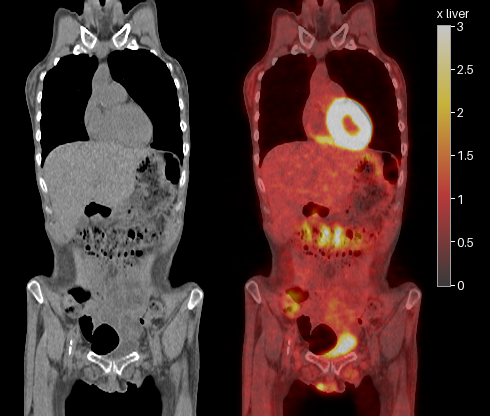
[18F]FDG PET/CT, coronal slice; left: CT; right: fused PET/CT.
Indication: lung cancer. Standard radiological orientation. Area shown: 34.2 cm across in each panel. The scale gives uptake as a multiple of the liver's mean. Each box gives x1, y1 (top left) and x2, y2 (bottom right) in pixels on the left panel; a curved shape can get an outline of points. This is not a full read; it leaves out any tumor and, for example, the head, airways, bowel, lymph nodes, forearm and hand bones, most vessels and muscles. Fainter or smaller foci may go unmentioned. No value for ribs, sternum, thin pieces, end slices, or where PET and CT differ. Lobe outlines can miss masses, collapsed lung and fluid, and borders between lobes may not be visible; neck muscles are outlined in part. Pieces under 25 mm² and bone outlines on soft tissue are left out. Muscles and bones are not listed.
The plane lies in the front part of the trunk.
Structures:
Bladder: x1=112 y1=354 x2=118 y2=357
Gallbladder: x1=76 y1=217 x2=87 y2=228
Liver: x1=44 y1=141 x2=151 y2=239; mean uptake on this slice 1.0 times the whole liver's mean
Lower lobe of the left lung: x1=151 y1=126 x2=181 y2=158; about 0.3 x liver
Lower lobe of the right lung: outline 66,135 79,135 80,137 86,137 87,140 70,140 57,143 48,150 41,160 41,144 56,141
Middle lobe of the right lung: x1=40 y1=99 x2=87 y2=143; about 0.3 x liver
Upper lobe of the left lung: x1=109 y1=49 x2=179 y2=138; about 0.3 x liver
Upper lobe of the right lung: x1=41 y1=54 x2=96 y2=108; about 0.3 x liver
Stomach with its contents: x1=112 y1=150 x2=170 y2=218; about 0.8 x liver
Heart muscle: outline 122,103 136,103 150,118 153,134 147,143 131,143 116,130 112,112; above the display maximum of 3 x liver
Right atrium: x1=83 y1=97 x2=104 y2=134; about 0.9 x liver
Left ventricle: x1=121 y1=109 x2=148 y2=140; above the display maximum of 3 x liver
Right ventricle: x1=95 y1=111 x2=127 y2=143; about 2.2 x liver
Aorta: x1=91 y1=66 x2=109 y2=106; about 0.8 x liver
Left external iliac or femoral artery: x1=154 y1=330 x2=161 y2=361
Right external iliac or femoral artery: x1=64 y1=328 x2=72 y2=363
Left external iliac or femoral vein: x1=149 y1=337 x2=155 y2=361
Right external iliac or femoral vein: x1=72 y1=337 x2=76 y2=351
Pulmonary trunk: x1=109 y1=81 x2=126 y2=104; about 0.8 x liver
Increased uptake in or close to the bladder lies at x1=109 y1=334 x2=137 y2=355; peak above the display maximum of 3 x liver.
Further areas of uptake in the abdomen or pelvis: x1=101 y1=227 x2=111 y2=244, x1=114 y1=227 x2=125 y2=246, x1=99 y1=384 x2=104 y2=389 and x1=74 y1=305 x2=78 y2=308; brightest of these: peak above the display maximum of 3 x liver.